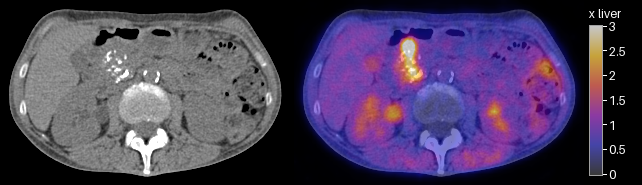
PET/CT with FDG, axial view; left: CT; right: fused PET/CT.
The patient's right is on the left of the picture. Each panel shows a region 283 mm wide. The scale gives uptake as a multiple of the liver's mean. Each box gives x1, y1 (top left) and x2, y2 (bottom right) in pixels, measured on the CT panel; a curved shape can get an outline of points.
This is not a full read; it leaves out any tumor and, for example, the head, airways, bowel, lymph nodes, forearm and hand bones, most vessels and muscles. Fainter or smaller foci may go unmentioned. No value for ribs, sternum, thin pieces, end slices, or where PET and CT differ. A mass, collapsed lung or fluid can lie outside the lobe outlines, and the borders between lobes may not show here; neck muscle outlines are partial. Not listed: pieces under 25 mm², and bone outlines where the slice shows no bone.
Abdominal level.
[{"structure": "gallbladder", "location": "x1=70 y1=45 x2=89 y2=71", "uptake": "mean uptake 1.3 times the liver's"}, {"structure": "left kidney", "location": "x1=187 y1=103 x2=223 y2=138", "uptake": "mean uptake 1.6 times the liver's"}, {"structure": "right kidney", "location": "x1=52 y1=94 x2=98 y2=142", "uptake": "mean uptake 1.4 times the liver's"}, {"structure": "liver", "location": "x1=25 y1=26 x2=97 y2=130", "uptake": "mean uptake on this slice 1.0 times the whole liver's mean"}, {"structure": "stomach", "location": "x1=141 y1=28 x2=206 y2=51", "uptake": "mean uptake 0.8 times the liver's"}, {"structure": "aorta", "location": "x1=144 y1=66 x2=158 y2=82"}, {"structure": "left deep back muscles", "location": "x1=153 y1=140 x2=212 y2=171", "uptake": "mean uptake 1.2 times the liver's"}, {"structure": "right deep back muscles", "location": "x1=76 y1=145 x2=138 y2=171", "uptake": "mean uptake 1.0 times the liver's"}, {"structure": "left psoas", "location": "x1=173 y1=97 x2=180 y2=125"}, {"structure": "right psoas", "location": "x1=107 y1=99 x2=118 y2=130"}, {"structure": "vertebrae (parts of two levels)", "location": "x1=124 y1=83 x2=163 y2=98 and x1=158 y1=128 x2=168 y2=142 and x1=126 y1=131 x2=134 y2=145 and outline 156,135 163,145 152,149 149,154 149,173 144,173 144,159 141,152 132,147 132,142 135,137 140,139 144,146 148,146 150,140"}, {"structure": "right ribs", "location": "x1=21 y1=63 x2=28 y2=76 and x1=21 y1=100 x2=24 y2=111"}, {"structure": "left rib", "location": "x1=266 y1=92 x2=271 y2=104"}]
On PET there is increased uptake at x1=196 y1=106 x2=204 y2=114, in or next to the left kidney (peak uptake 2.6 times the liver's mean). Increased uptake in or close to the right kidney lies at x1=94 y1=107 x2=104 y2=118; peak uptake 2.3 times the liver's mean.
There is also increased uptake at x1=248 y1=63 x2=256 y2=74 (peak uptake 2.2 times the liver's mean), outside the named organs. Uptake is also increased at x1=107 y1=38 x2=126 y2=79 (peak above 3 times the liver's mean, the top of the scale).